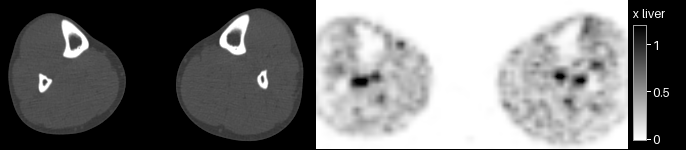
FDG PET/CT, axial slice (bone window); left: CT; right: PET, darker meaning more uptake.
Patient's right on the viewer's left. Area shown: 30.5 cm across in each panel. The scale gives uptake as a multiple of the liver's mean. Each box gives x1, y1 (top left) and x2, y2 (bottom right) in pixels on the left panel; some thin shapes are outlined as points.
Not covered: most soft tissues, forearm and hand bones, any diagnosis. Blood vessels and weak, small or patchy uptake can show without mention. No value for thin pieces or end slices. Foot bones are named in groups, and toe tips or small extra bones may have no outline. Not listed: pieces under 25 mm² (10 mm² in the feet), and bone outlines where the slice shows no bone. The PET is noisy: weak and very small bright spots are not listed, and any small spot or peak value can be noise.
The slice passes through the lower legs.
The left fibula is at x1=256 y1=69 x2=268 y2=89, no mean, as the focus overlaps it. Right fibula: x1=38 y1=73 x2=51 y2=93. Left tibia x1=219 y1=14 x2=249 y2=56: mean uptake 0.3 times the liver's. Right tibia x1=60 y1=19 x2=88 y2=59: mean uptake 0.4 times the liver's.
A focus of increased uptake lies in the left lower leg, at x1=238 y1=71 x2=249 y2=80; peak over 1.2 x liver, where the scale ends. A focus of increased uptake lies in the left fibula, at x1=258 y1=76 x2=269 y2=84; peak over 1.2 x liver, where the scale ends. Blood vessels and other physiologic uptake can look like this, as can disease.